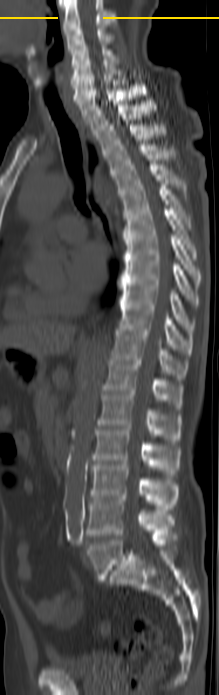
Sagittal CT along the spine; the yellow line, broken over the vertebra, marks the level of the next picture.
Level: C2.
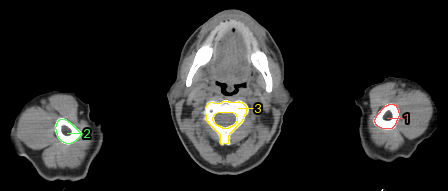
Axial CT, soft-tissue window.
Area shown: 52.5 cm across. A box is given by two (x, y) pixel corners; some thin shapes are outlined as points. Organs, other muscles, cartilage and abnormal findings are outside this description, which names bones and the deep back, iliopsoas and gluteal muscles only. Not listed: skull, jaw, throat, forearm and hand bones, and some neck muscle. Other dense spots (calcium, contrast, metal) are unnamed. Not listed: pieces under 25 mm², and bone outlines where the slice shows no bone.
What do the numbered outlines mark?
1: left humerus
2: right humerus
3: C2 vertebra